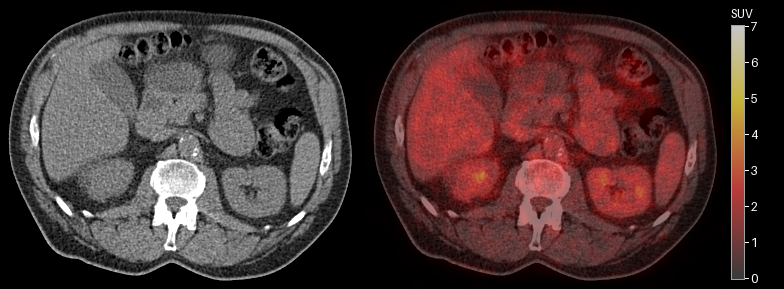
PET/CT with FDG, transverse slice; left: CT; right: fused PET/CT.
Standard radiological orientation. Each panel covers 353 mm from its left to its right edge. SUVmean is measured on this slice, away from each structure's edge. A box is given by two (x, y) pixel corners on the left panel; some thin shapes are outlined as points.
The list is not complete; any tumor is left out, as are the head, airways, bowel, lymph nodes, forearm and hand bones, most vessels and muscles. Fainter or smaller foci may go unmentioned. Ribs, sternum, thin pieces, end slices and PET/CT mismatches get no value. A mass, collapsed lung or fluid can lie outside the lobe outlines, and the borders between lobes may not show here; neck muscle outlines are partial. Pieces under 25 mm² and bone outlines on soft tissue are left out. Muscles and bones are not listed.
Abdominal level.
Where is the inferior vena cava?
At (151, 128)-(170, 141).
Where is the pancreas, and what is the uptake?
At (165, 91)-(205, 124) and (225, 109)-(252, 139); SUVmean 1.7.
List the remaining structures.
Spleen: (290, 132)-(319, 205); SUVmean 1.7
Left kidney: (222, 165)-(285, 216); SUVmean 2.3
Aorta: (179, 134)-(199, 156); SUVmean 1.9
Liver: (42, 38)-(128, 181); SUVmean 2.0
Gallbladder: (91, 62)-(136, 116); SUVmean 1.3
Right kidney: (79, 158)-(133, 201); SUVmean 2.4
Stomach: (149, 65)-(201, 96) and (203, 43)-(233, 65); SUVmean 1.3